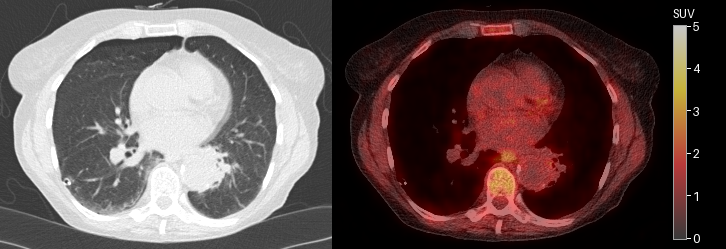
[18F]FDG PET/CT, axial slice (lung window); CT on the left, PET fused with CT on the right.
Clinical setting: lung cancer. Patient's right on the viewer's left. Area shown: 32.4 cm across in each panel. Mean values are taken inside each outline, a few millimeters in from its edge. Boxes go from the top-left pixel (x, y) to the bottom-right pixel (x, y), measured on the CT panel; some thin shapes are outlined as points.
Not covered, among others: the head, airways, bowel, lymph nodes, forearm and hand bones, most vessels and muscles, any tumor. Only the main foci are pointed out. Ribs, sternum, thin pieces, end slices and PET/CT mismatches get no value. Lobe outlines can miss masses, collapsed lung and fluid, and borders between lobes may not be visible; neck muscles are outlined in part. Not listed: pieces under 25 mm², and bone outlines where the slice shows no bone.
Chest.
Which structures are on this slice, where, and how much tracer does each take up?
[{"structure": "left lower lobe", "location": "(188, 139) to (265, 218)", "uptake": "SUVmean 0.5"}, {"structure": "right lower lobe", "location": "(60, 145) to (156, 213) and (124, 134) to (137, 152)", "uptake": "SUVmean 0.5"}, {"structure": "right middle lobe", "location": "(58, 74) to (137, 153)", "uptake": "SUVmean 0.3"}, {"structure": "left upper lobe", "location": "(184, 36) to (276, 173)", "uptake": "SUVmean 0.4"}, {"structure": "right upper lobe", "location": "outline (160, 36) (179, 36) (182, 39) (179, 47) (164, 51) (139, 75) (126, 73) (101, 78) (78, 88) (63, 100) (57, 114) (57, 130) (63, 148) (71, 155) (58, 162) (52, 133) (55, 96) (74, 63) (104, 40)", "uptake": "SUVmean 0.3"}, {"structure": "left atrium", "location": "(146, 116) to (202, 150)", "uptake": "SUVmean 1.4"}, {"structure": "right atrium", "location": "(129, 76) to (145, 111)", "uptake": "SUVmean 1.3"}, {"structure": "right ventricle", "location": "(180, 62) to (213, 96)", "uptake": "SUVmean 1.2"}, {"structure": "aorta", "location": "(144, 72) to (185, 111) and (181, 156) to (214, 190)", "uptake": "SUVmean 1.3"}, {"structure": "left deep back muscles", "location": "(168, 217) to (197, 232)", "uptake": "SUVmean 1.0"}, {"structure": "right deep back muscles", "location": "(131, 216) to (159, 230)"}, {"structure": "sternum", "location": "(145, 24) to (176, 34)"}, {"structure": "vertebrae (parts of two levels)", "location": "(135, 168) to (190, 222) and (160, 220) to (165, 232)", "uptake": "SUVmean 2.5"}, {"structure": "right ribs", "location": "(77, 42) to (93, 58) and (52, 76) to (62, 90) and (46, 109) to (51, 127) and (52, 148) to (57, 168) and (74, 202) to (119, 221) and (129, 209) to (138, 217)"}, {"structure": "left ribs", "location": "(238, 48) to (260, 65) and (271, 85) to (280, 102) and (277, 125) to (282, 144) and (263, 163) to (273, 188) and outline (182, 194) (187, 206) (199, 216) (212, 220) (234, 219) (236, 221) (222, 226) (200, 224) (180, 202)"}]